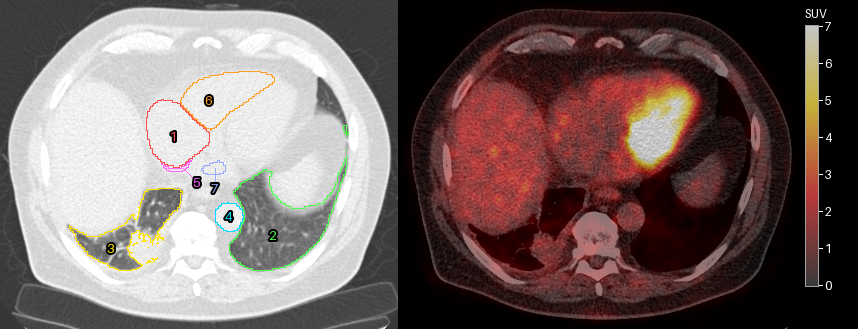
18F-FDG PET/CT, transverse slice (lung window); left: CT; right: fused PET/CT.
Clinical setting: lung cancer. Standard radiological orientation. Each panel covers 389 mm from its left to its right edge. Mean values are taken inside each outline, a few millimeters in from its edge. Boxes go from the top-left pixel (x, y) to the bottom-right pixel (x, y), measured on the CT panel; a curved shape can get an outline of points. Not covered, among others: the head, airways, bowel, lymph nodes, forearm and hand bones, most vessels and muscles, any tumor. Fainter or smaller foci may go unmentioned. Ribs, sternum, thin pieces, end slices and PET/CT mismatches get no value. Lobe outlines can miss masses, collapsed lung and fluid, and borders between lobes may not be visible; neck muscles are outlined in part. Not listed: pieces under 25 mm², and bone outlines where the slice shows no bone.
Lower chest and upper abdomen.
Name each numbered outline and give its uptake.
1: right atrium, mean SUV 1.6
2: lower lobe of the left lung, mean SUV 0.5
3: lower lobe of the right lung, mean SUV 0.8
4: aorta, mean SUV 1.2
5: IVC
6: right ventricle, mean SUV 2.1
7: left atrium
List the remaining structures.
Liver: (50, 82) to (145, 231); mean SUV 1.9
Upper lobe of the left lung: (315, 79) to (345, 124)
Spleen: (277, 155) to (317, 202)
Heart muscle: (217, 82) to (299, 168); mean SUV 5.3
Left ventricle: outline (273, 100) (280, 100) (279, 107) (260, 138) (245, 150) (227, 153) (240, 129) (254, 122)
Left paraspinal muscles: (203, 277) to (252, 299); mean SUV 1.0
Right paraspinal muscles: (138, 277) to (191, 298); mean SUV 0.8
Vertebrae (parts of three levels): (170, 212) to (214, 236) and (175, 239) to (212, 256) and (173, 265) to (216, 279) and (193, 283) to (199, 293)
Right ribs: (51, 77) to (69, 108) and (42, 146) to (48, 183) and outline (63, 236) (103, 274) (121, 283) (110, 283) (94, 275) (72, 254) and (165, 250) to (175, 267)
Left ribs: (305, 53) to (325, 76) and (349, 118) to (357, 150) and (337, 181) to (349, 213) and outline (321, 246) (323, 247) (315, 259) (295, 276) (284, 281) (273, 281) (290, 273) (301, 261) and (212, 249) to (229, 269)